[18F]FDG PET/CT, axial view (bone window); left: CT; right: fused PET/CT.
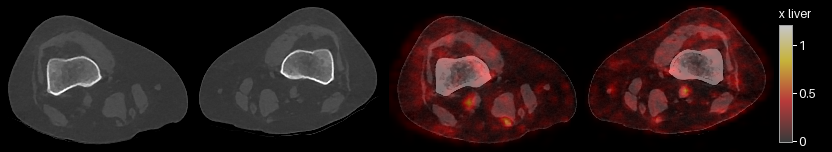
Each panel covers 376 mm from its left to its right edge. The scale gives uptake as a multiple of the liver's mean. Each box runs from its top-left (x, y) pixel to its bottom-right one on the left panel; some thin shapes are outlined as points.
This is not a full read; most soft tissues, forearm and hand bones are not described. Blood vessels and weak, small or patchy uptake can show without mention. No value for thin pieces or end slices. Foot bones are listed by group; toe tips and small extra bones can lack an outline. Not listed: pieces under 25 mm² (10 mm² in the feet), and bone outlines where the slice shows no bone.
Level of the knees.
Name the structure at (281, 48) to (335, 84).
Left femur, mean uptake 0.1 times the liver's.
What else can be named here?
Right femur: (45, 55) to (101, 94); mean uptake 0.1 times the liver's